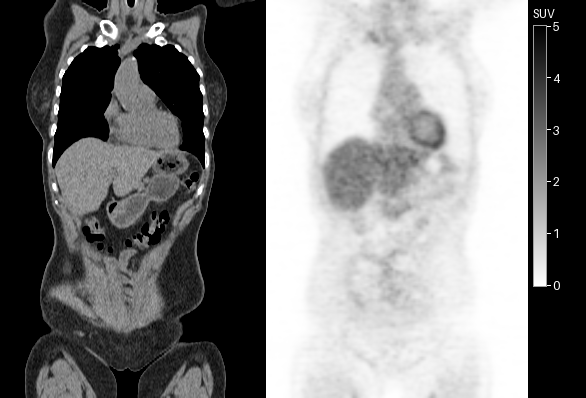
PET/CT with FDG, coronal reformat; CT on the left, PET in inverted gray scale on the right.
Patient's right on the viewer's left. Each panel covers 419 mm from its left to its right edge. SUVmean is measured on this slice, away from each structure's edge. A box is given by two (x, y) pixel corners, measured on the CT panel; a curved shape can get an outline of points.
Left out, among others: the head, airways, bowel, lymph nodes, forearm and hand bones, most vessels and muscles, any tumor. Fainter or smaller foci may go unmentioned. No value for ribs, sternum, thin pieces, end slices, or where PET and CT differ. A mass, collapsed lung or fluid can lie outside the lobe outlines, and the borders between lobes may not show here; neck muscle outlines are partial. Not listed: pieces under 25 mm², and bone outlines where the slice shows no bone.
The plane lies in the front part of the trunk.
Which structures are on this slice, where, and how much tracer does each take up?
Liver, (55, 137)-(165, 215), SUVmean 2.4. The left lower lobe is at (180, 111)-(204, 164), SUVmean 0.3. Right lower lobe (52, 111)-(107, 164): SUVmean 0.3. The right middle lobe is at (58, 79)-(109, 115), SUVmean 0.2. Left upper lobe, (135, 43)-(201, 121), SUVmean 0.3. Right upper lobe (62, 45)-(118, 89): SUVmean 0.3. The pancreas is at (136, 178)-(148, 189). Stomach outline (166, 150) (178, 150) (188, 163) (184, 172) (177, 176) (178, 185) (173, 194) (162, 202) (156, 202) (155, 200) (147, 202) (139, 217) (136, 217) (127, 226) (114, 224) (108, 215) (110, 210) (120, 203) (122, 199) (145, 189) (147, 182) (155, 174) (152, 163): SUVmean 1.2. Myocardium outline (152, 109) (164, 109) (176, 116) (179, 132) (181, 133) (179, 144) (173, 147) (161, 147) (147, 140) (141, 129) (140, 118) (143, 113): SUVmean 2.3. Right atrium, (103, 98)-(120, 134), SUVmean 1.2. Left ventricle (150, 115)-(176, 144): SUVmean 2.1. Right ventricle, (118, 99)-(154, 145), SUVmean 1.7. The aorta is at (114, 58)-(137, 108), SUVmean 1.6. The pulmonary artery is at (138, 84)-(155, 100), SUVmean 1.7. The left clavicle is at (147, 23)-(162, 37), SUVmean 0.9. The right clavicle is at (100, 21)-(116, 37), SUVmean 1.1. Right ribs at (95, 34)-(106, 46) and (81, 45)-(86, 52) and (67, 58)-(72, 65) and (58, 69)-(63, 78) and (56, 86)-(59, 97) and (54, 105)-(57, 114) and (51, 124)-(55, 134) and (48, 148)-(51, 160) and (52, 182)-(55, 189). Left ribs: (155, 38)-(165, 46) and (175, 45)-(179, 52) and (188, 56)-(193, 63) and (197, 68)-(201, 76) and (199, 84)-(204, 95) and (203, 105)-(206, 115) and (203, 128)-(207, 138) and (205, 152)-(208, 166) and (197, 186)-(201, 192).